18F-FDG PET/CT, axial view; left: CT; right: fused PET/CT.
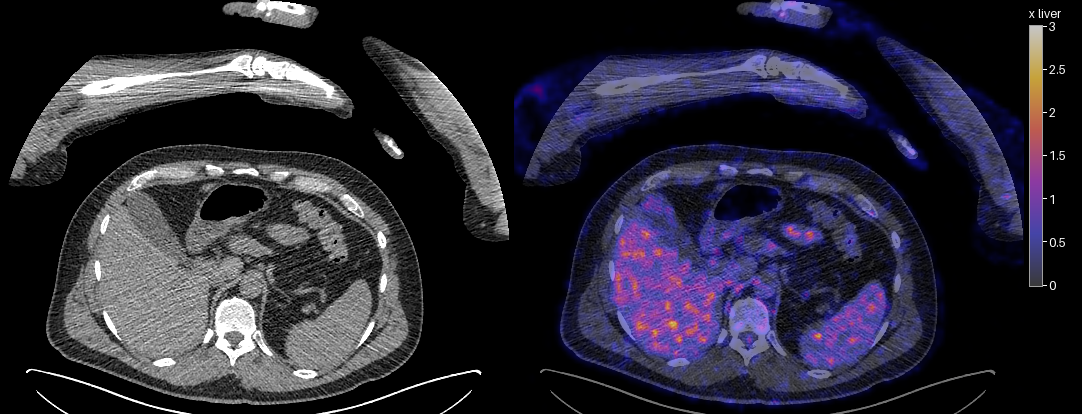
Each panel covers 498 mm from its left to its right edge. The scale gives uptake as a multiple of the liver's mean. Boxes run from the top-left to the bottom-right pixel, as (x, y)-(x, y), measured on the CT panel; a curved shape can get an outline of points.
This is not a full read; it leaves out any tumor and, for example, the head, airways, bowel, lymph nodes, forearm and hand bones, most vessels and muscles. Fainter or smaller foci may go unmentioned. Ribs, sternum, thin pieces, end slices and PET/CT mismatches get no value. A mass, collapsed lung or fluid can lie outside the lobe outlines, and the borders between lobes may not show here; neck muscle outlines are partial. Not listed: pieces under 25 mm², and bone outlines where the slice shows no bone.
Abdominal level.
On this slice:
Gallbladder: (127, 191)-(184, 259); mean uptake 0.5 times the liver's
Liver: (101, 205)-(242, 356) and (199, 184)-(218, 195); mean uptake on this slice 1.0 times the whole liver's mean
Pancreas: (234, 237)-(262, 253)
Spleen: (285, 280)-(372, 367); mean uptake 0.8 times the liver's
Stomach: (190, 182)-(272, 238) and (290, 262)-(295, 267); mean uptake 0.2 times the liver's
Aorta: (239, 274)-(262, 298); mean uptake 0.6 times the liver's
Inferior vena cava: (208, 271)-(226, 285)
Portal and splenic vein: (191, 259)-(213, 272)
Left deep back muscles: (236, 354)-(289, 388); mean uptake 0.1 times the liver's
Right deep back muscles: (170, 349)-(228, 380); mean uptake 0.1 times the liver's
Sternum: (246, 169)-(256, 174)
Vertebrae (parts of two levels): (215, 298)-(255, 347) and (216, 343)-(254, 364); mean uptake 0.6 times the liver's
Right ribs: (127, 177)-(140, 190) and (101, 215)-(108, 233) and (95, 261)-(100, 279) and (104, 312)-(120, 339) and (204, 330)-(213, 342) and (155, 358)-(174, 365)
Left ribs: (349, 201)-(363, 216) and (378, 232)-(385, 247) and (381, 275)-(386, 291) and (358, 323)-(372, 345) and (253, 331)-(271, 354) and (293, 369)-(315, 377)